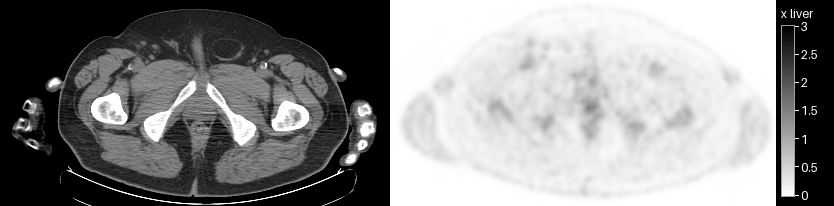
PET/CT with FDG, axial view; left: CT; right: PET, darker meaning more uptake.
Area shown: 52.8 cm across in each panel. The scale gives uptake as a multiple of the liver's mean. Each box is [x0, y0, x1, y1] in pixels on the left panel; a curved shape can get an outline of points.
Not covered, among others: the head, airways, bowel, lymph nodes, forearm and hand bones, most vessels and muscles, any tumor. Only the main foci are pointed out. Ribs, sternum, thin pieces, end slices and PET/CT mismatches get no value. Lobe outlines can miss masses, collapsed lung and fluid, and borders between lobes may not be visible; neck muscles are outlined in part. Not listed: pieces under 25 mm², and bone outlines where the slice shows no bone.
The slice passes through the pelvis.
[{"structure": "left gluteus maximus", "location": "[218, 137, 305, 182]", "uptake": "mean uptake 0.2 times the liver's"}, {"structure": "right gluteus maximus", "location": "[96, 132, 179, 176]", "uptake": "mean uptake 0.3 times the liver's"}, {"structure": "left iliopsoas", "location": "[276, 83, 289, 101]", "uptake": "mean uptake 0.3 times the liver's"}, {"structure": "right iliopsoas", "location": "[114, 78, 126, 94]"}, {"structure": "left inferior pubic (ischiopubic) ramus and ischium", "location": "outline 207,83 218,91 234,114 254,125 253,135 245,143 241,145 235,140 230,122 206,90", "uptake": "mean uptake 0.7 times the liver's"}, {"structure": "right ischium and pubic bone", "location": "outline 192,81 195,83 195,89 170,112 159,138 156,141 153,140 145,130 144,121 150,116 167,111 180,92", "uptake": "mean uptake 0.8 times the liver's"}, {"structure": "left femur", "location": "[272, 100, 308, 131]", "uptake": "mean uptake 0.7 times the liver's"}, {"structure": "right femur", "location": "[91, 93, 126, 123]", "uptake": "mean uptake 0.7 times the liver's"}]